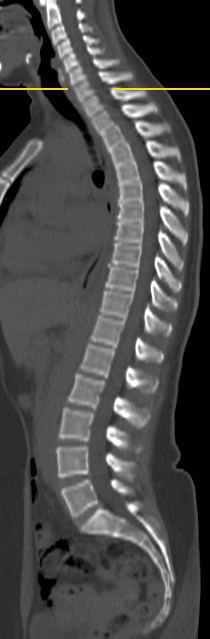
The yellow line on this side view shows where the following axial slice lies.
The line runs through the body of C7.
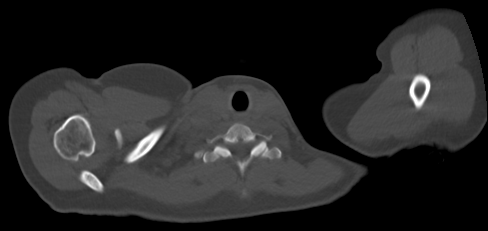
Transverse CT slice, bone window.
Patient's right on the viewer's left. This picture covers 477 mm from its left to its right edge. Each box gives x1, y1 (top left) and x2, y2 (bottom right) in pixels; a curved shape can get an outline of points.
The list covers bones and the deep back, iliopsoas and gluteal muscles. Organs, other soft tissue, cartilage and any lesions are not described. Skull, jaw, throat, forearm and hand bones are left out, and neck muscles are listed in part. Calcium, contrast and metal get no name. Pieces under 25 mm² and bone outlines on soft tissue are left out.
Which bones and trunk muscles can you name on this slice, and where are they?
C7 vertebra at x1=207 y1=124 x2=258 y2=143 and x1=251 y1=135 x2=272 y2=155. Part of T1: x1=204 y1=147 x2=230 y2=161 and x1=262 y1=147 x2=281 y2=158 and x1=239 y1=161 x2=249 y2=172. Right 1st rib: x1=194 y1=151 x2=201 y2=157. Right clavicle: outline 161,126 164,127 161,134 143,155 131,162 120,159. Left humerus at x1=409 y1=73 x2=430 y2=110. The right humerus is at x1=53 y1=114 x2=95 y2=163. The right scapula is at x1=78 y1=169 x2=102 y2=191 and x1=115 y1=129 x2=123 y2=156. The left deep back muscles are at x1=248 y1=161 x2=275 y2=187. The right deep back muscles are at x1=205 y1=161 x2=235 y2=187.